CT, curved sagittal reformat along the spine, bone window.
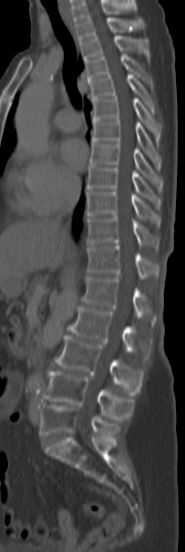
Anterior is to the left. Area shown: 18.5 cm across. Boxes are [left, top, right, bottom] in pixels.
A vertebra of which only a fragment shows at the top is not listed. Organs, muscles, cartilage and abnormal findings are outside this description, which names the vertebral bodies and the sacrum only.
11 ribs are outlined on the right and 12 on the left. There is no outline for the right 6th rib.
Numbering runs down from C1 and counts 12 vertebrae as thoracic, with or without ribs. That leaves five lumbar vertebrae above the sacrum.
Vertebral bodies, top to bottom:
T1: [71, 5, 87, 17]
T2: [76, 21, 93, 37]
T3: [80, 40, 101, 56]
T4: [85, 59, 107, 77]
T5: [91, 78, 113, 97]
T6: [93, 99, 117, 119]
T7: [93, 123, 118, 140]
T8: [91, 144, 118, 164]
T9: [88, 168, 117, 188]
T10: [87, 192, 115, 215]
T11: [88, 219, 117, 241]
T12: [88, 249, 118, 272]
L1: [84, 279, 117, 305]
L2: [72, 309, 110, 338]
L3: [59, 339, 99, 371]
L4: [48, 372, 87, 403]
L5: [40, 405, 75, 434]
Sacrum and coccyx: [44, 435, 143, 536]